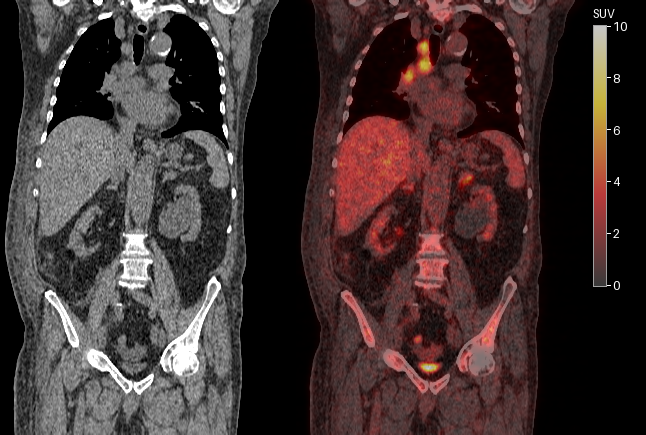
FDG PET/CT, coronal reformat; left: CT; right: fused PET/CT.
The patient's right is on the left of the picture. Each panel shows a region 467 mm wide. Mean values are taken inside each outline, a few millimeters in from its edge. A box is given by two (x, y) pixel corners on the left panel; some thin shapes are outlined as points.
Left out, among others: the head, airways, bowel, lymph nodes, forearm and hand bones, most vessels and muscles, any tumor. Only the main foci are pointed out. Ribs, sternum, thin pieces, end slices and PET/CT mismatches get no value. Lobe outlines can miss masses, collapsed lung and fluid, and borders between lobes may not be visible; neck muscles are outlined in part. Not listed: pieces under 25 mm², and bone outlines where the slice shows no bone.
The plane lies in the middle of the trunk.
On this slice:
- Left adrenal: (162, 169)-(174, 181)
- Right adrenal: (107, 182)-(117, 188)
- Bladder: (120, 362)-(146, 374); peak above the display maximum of SUV 10
- Left kidney: (169, 184)-(201, 241); mean SUV 1.3
- Right kidney: (68, 204)-(101, 258); mean SUV 2.3
- Liver: (39, 116)-(114, 235) and (125, 154)-(131, 168); mean SUV 3.1
- Lower lobe of the left lung: (162, 84)-(226, 145); mean SUV 0.5
- Lower lobe of the right lung: (48, 90)-(112, 132); mean SUV 0.5
- Middle lobe of the right lung: outline (63, 84) (98, 84) (97, 95) (103, 99) (109, 94) (108, 100) (110, 104) (80, 91) (71, 91) (70, 89) (57, 91) (57, 86) (62, 86)
- Upper lobe of the left lung: (163, 15)-(219, 100); mean SUV 0.5
- Upper lobe of the right lung: (59, 19)-(120, 85); mean SUV 0.5
- Spleen: (183, 131)-(228, 186); mean SUV 2.3
- Stomach with its contents: (162, 144)-(181, 158); mean SUV 1.6
- Left atrium: (123, 90)-(165, 125); mean SUV 1.6
- Right atrium: (121, 118)-(132, 126)
- Aorta: (130, 156)-(154, 224) and (149, 34)-(170, 53); mean SUV 1.6
- Left iliac artery: (151, 324)-(156, 336)
- Right iliac artery: (114, 304)-(122, 320)
- Right external iliac artery: (98, 326)-(106, 335)
- Left iliac vein: (133, 291)-(155, 310); mean SUV 1.6
- Left external iliac vein: (151, 328)-(164, 346)
- Right iliac vein: (110, 289)-(118, 305); mean SUV 1.1
- Right external iliac or femoral vein: (98, 336)-(106, 348)
- IVC: (110, 122)-(134, 183); mean SUV 2.1
- Portal or splenic vein: (196, 165)-(200, 168)
- Pulmonary artery: (119, 77)-(143, 89) and (149, 66)-(171, 78); mean SUV 1.2
- Left gluteus medius: (212, 292)-(228, 359); mean SUV 0.6
- Right gluteus medius: (41, 317)-(50, 338)
- Left gluteus minimus: (201, 309)-(212, 361); mean SUV 0.7
- Right gluteus minimus: (49, 306)-(62, 344); mean SUV 0.7
- Left iliopsoas muscle: (151, 244)-(205, 338) and (185, 371)-(204, 406); mean SUV 0.9
- Right iliopsoas muscle: outline (111, 262) (114, 262) (115, 266) (114, 284) (108, 296) (108, 303) (104, 307) (97, 324) (95, 346) (83, 351) (81, 355) (80, 339) (72, 322) (69, 320) (65, 306) (80, 321) (85, 322) (88, 318) (88, 309) (90, 308) (90, 300) (97, 277) and (62, 367)-(80, 389); mean SUV 0.9
- Left iliac bone and acetabulum: outline (212, 276) (215, 277) (220, 286) (211, 305) (207, 307) (201, 322) (197, 336) (197, 350) (193, 353) (182, 351) (173, 360) (173, 363) (172, 361) (170, 362) (170, 370) (163, 370) (160, 366) (163, 351) (173, 339) (182, 335) (198, 314) (205, 301) (208, 281); mean SUV 2.2
- Left pubis: (134, 373)-(152, 395); mean SUV 2.1
- Right pelvic bone: outline (90, 349) (103, 352) (110, 363) (118, 369) (118, 372) (131, 382) (131, 389) (127, 393) (108, 370) (100, 370) (96, 366) (90, 365) (87, 359) (87, 352); mean SUV 2.4
- Right iliac bone: outline (46, 291) (54, 292) (61, 302) (68, 320) (75, 330) (76, 346) (72, 346) (69, 342) (62, 317) (59, 311) (48, 301) (48, 298) (45, 297); mean SUV 2.8
- Left clavicle: (188, 0)-(194, 1)
- Right clavicle: (93, 0)-(101, 5)
- Left femur: (172, 351)-(198, 376); mean SUV 0.7
- Left humerus: (213, 0)-(240, 14); mean SUV 0.7
- Right humerus: (52, 0)-(68, 6)
- Left scapula: (200, 0)-(207, 3)
- Vertebrae (parts of five levels): (118, 0)-(153, 10) and (137, 9)-(152, 21) and (123, 234)-(148, 254) and (121, 259)-(151, 278) and (119, 281)-(143, 288); mean SUV 2.8
- Right ribs: (98, 13)-(110, 20) and (77, 28)-(86, 35) and (66, 45)-(73, 53) and (59, 60)-(64, 68) and (54, 77)-(59, 85) and (50, 96)-(54, 104) and (46, 111)-(51, 121) and (41, 133)-(45, 141) and (36, 157)-(40, 166) and (33, 189)-(36, 196)
- Left ribs: (155, 4)-(184, 12) and (199, 22)-(207, 29) and (212, 37)-(217, 46) and (217, 52)-(222, 61) and (219, 67)-(223, 76) and (220, 84)-(223, 93) and (220, 101)-(223, 113) and (222, 126)-(226, 138) and (229, 152)-(231, 162) and (232, 187)-(235, 198) and (227, 225)-(230, 231)
There is a focus of increased uptake in the chest, right of the midline (SUV up to 7.8 here), at (122, 41)-(134, 72). Focal uptake in the chest, right of the midline, at (107, 69)-(117, 81): SUV up to 6.7 here.
There is also increased uptake at (167, 176)-(175, 183) (SUV up to 5.4 here).